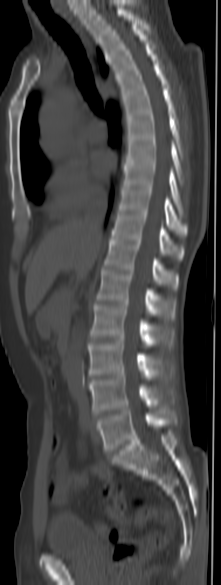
CT, side view through the middle of the spine, bone window.
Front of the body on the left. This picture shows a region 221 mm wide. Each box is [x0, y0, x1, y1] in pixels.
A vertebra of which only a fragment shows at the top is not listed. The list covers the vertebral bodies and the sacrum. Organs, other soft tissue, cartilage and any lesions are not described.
The T1 vertebra is at [75, 0, 93, 20] (only partly shown). The T2 vertebra is at [90, 18, 110, 36]. The T3 vertebra is at [102, 34, 122, 56]. T4: [112, 54, 135, 75]. The T5 vertebra is at [120, 74, 143, 94]. T6: [125, 95, 151, 115]. The T7 vertebra is at [127, 119, 155, 139]. The T8 vertebra is at [126, 140, 156, 164]. T9: [125, 165, 155, 184]. The T10 vertebra is at [120, 190, 150, 210]. The T11 vertebra is at [111, 215, 144, 239]. T12 at [106, 243, 137, 269]. The L1 vertebra is at [98, 270, 130, 299]. The L2 vertebra is at [92, 305, 124, 334]. L3 at [89, 345, 123, 374]. The L4 vertebra is at [91, 379, 126, 409]. The L5 vertebra is at [98, 413, 132, 449]. Sacrum and coccyx at [112, 435, 197, 564].